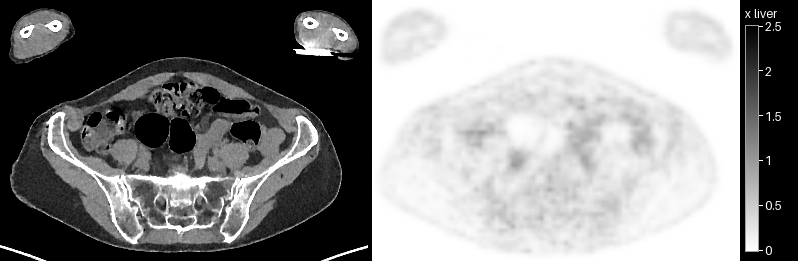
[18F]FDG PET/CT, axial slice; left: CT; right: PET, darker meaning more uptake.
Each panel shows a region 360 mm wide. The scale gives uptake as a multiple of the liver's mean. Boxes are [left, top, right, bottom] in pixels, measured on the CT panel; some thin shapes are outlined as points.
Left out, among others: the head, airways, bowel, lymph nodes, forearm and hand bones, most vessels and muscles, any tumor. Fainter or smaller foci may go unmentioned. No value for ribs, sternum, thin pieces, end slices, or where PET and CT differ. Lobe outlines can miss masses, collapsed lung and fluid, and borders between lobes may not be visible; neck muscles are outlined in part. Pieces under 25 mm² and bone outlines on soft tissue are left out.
The slice passes through the pelvis.
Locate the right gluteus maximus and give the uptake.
Outline 80,197 85,197 98,205 110,220 113,229 105,229 82,206; about 0.2 x liver.
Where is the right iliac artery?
At [139, 148, 148, 156].
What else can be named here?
Right iliac vein: [136, 157, 148, 169]
Left iliac bone: outline 298,113 312,122 317,130 317,141 305,154 279,166 262,182 249,204 248,220 237,237 227,243 220,228 232,206 238,179 260,175 292,149 298,135; about 0.4 x liver
Right gluteus medius: outline 46,151 84,173 104,193 108,206 100,206 65,181 49,164; about 0.2 x liver
Right iliacus muscle: outline 74,151 82,156 102,160 121,170 113,175 100,172 86,164 75,155
Right paraspinal muscles: [146, 228, 176, 242]; about 0.2 x liver
Sacrum: [121, 175, 237, 235]; about 0.3 x liver
Left iliacus muscle: outline 285,151 284,155 265,169 248,175 243,173 243,168 255,165 266,157 278,156
Right iliac bone: outline 61,109 65,110 63,135 70,151 101,175 120,176 128,206 136,210 137,224 142,230 136,243 127,241 115,226 111,207 98,182 82,167 61,157 49,144 49,121 52,113; about 0.4 x liver
Left gluteus medius: outline 313,150 312,161 292,182 264,206 252,207 269,177; about 0.2 x liver
Left gluteus maximus: [249, 202, 273, 227]
Left iliac vein: [208, 157, 224, 172]
Left psoas muscle: [214, 142, 247, 167]; about 0.2 x liver
Left paraspinal muscles: [186, 231, 216, 242]
Right psoas muscle: [112, 140, 138, 162]; about 0.2 x liver
Left iliac artery: [210, 148, 216, 152]